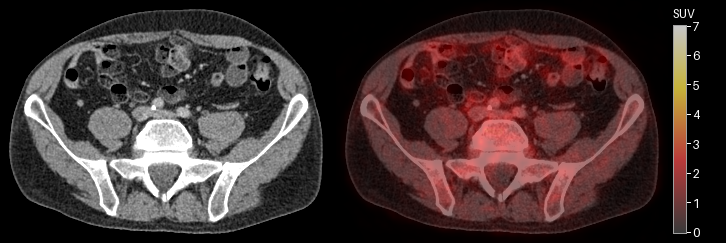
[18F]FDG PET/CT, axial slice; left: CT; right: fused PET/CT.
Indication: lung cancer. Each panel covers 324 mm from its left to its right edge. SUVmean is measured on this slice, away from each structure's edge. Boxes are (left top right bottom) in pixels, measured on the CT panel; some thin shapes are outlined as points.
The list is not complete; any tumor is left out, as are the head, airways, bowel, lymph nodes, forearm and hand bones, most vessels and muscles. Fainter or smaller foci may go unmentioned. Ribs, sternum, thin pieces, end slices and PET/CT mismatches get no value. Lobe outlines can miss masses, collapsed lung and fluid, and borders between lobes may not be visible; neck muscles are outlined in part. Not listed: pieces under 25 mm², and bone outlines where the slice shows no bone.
Pelvis.
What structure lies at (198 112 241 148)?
Left psoas, SUVmean about 1.1.
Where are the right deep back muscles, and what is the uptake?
At (121 187 157 218); SUVmean about 0.8.
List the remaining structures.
Left iliac artery: (176 107 192 118)
Right common iliac vein: (132 106 149 121)
Sacrum: (110 150 221 202); SUVmean about 1.6
Left gluteus medius: outline 304,118 308,121 305,138 288,165 251,194 233,197 241,176; SUVmean about 0.9
Right gluteus maximus: (76 195 95 206)
Right common iliac artery: (152 98 163 109)
Vertebra: (136 119 191 149); SUVmean about 2.2
Left ilium: outline 296,93 302,93 306,99 302,117 238,173 226,199 228,211 212,222 207,209 222,167 226,162 254,158 278,134 290,99; SUVmean about 1.4
Left iliacus: outline 284,104 282,125 262,148 235,160 227,157 242,141 262,133; SUVmean about 0.9
Right ilium: outline 33,93 43,102 44,111 61,140 76,155 92,161 105,161 109,181 118,198 115,215 107,214 102,208 98,187 87,169 62,148 48,129 25,114 25,101; SUVmean about 1.4
Left deep back muscles: (170 190 203 220); SUVmean about 0.8
Left common iliac vein: (152 110 178 120)
Left gluteus maximus: (233 193 262 211); SUVmean about 0.9
Right iliacus: outline 53,115 57,116 65,135 73,141 89,142 98,150 98,155 90,157 73,151 56,129; SUVmean about 0.8
Right psoas: (90 107 129 145); SUVmean about 1.1
Right gluteus medius: outline 29,119 37,122 58,148 88,173 94,182 94,195 62,177 44,160 30,134; SUVmean about 0.8